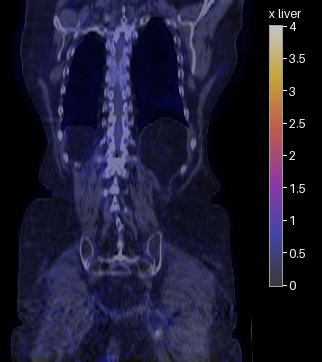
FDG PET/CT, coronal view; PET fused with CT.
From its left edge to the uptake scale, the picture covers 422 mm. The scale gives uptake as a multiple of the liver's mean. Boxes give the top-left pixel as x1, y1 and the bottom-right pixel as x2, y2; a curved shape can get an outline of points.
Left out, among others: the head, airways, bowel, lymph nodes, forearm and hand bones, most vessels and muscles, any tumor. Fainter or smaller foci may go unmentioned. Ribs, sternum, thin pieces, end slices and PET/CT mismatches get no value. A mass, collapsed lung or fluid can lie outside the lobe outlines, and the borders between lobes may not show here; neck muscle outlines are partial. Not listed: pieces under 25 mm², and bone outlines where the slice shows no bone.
The plane lies in the back part of the trunk.
Outlined structures:
- Left lower lobe: x1=132 y1=19 x2=185 y2=130; mean uptake 0.2 times the liver's
- Right lower lobe: x1=62 y1=41 x2=102 y2=127; mean uptake 0.3 times the liver's
- Left deep back muscles: x1=121 y1=172 x2=156 y2=252 and x1=127 y1=0 x2=142 y2=21; mean uptake 0.3 times the liver's
- Right deep back muscles: x1=77 y1=178 x2=115 y2=252 and x1=103 y1=3 x2=120 y2=27; mean uptake 0.3 times the liver's
- Left gluteus maximus: x1=160 y1=247 x2=214 y2=361; mean uptake 0.3 times the liver's
- Right gluteus maximus: x1=37 y1=243 x2=92 y2=361; mean uptake 0.3 times the liver's
- Left ilium: x1=146 y1=234 x2=161 y2=274; mean uptake 0.2 times the liver's
- Left ischium: x1=154 y1=331 x2=159 y2=339
- Right ilium: x1=80 y1=237 x2=93 y2=267; mean uptake 0.2 times the liver's
- Sacrum: x1=88 y1=247 x2=151 y2=277; mean uptake 0.3 times the liver's
- Left scapula: outline 204,0 213,0 213,2 210,3 203,18 200,18 193,28 191,37 191,46 194,50 193,74 192,50 189,46 190,28 182,27 181,24 178,24 178,16 181,22 195,22 203,8
- Right scapula: outline 55,16 58,19 60,27 66,28 67,31 69,28 76,28 79,22 77,30 69,30 68,33 65,34 59,58 62,46 62,37 60,31 55,27
- Vertebrae (parts of 16 levels): x1=122 y1=6 x2=124 y2=11 and x1=121 y1=16 x2=126 y2=24 and x1=115 y1=19 x2=139 y2=33 and x1=107 y1=31 x2=118 y2=40 and x1=125 y1=34 x2=131 y2=40 and x1=110 y1=47 x2=115 y2=61 and x1=121 y1=47 x2=126 y2=61 and x1=108 y1=62 x2=126 y2=77 and x1=108 y1=75 x2=126 y2=89 and x1=109 y1=90 x2=112 y2=99 and x1=122 y1=90 x2=126 y2=99 and x1=109 y1=103 x2=113 y2=118 and x1=123 y1=103 x2=126 y2=114 and x1=108 y1=115 x2=114 y2=130 and x1=122 y1=115 x2=127 y2=130 and x1=107 y1=131 x2=114 y2=149 and x1=121 y1=131 x2=128 y2=149 and x1=98 y1=150 x2=135 y2=177 and x1=103 y1=169 x2=107 y2=177 and x1=124 y1=169 x2=128 y2=177 and x1=107 y1=178 x2=118 y2=192 and x1=101 y1=190 x2=105 y2=196 and x1=110 y1=197 x2=119 y2=211 and x1=124 y1=206 x2=127 y2=211 and x1=116 y1=218 x2=123 y2=230 and x1=118 y1=234 x2=121 y2=242
- Right ribs: x1=75 y1=28 x2=106 y2=36 and x1=106 y1=41 x2=110 y2=49 and x1=67 y1=50 x2=73 y2=58 and x1=107 y1=56 x2=109 y2=65 and x1=63 y1=69 x2=68 y2=77 and x1=105 y1=75 x2=108 y2=80 and x1=61 y1=87 x2=64 y2=96 and x1=105 y1=87 x2=107 y2=96 and x1=103 y1=103 x2=107 y2=111 and x1=59 y1=106 x2=62 y2=114 and x1=102 y1=119 x2=106 y2=124 and x1=58 y1=131 x2=61 y2=139 and x1=102 y1=137 x2=104 y2=143 and x1=64 y1=153 x2=66 y2=161 and x1=75 y1=162 x2=78 y2=168
- Left ribs: x1=140 y1=19 x2=148 y2=24 and x1=167 y1=19 x2=175 y2=27 and x1=133 y1=31 x2=136 y2=36 and x1=174 y1=37 x2=180 y2=46 and x1=128 y1=44 x2=130 y2=52 and x1=178 y1=56 x2=182 y2=65 and x1=178 y1=69 x2=183 y2=80 and x1=179 y1=87 x2=183 y2=96 and x1=127 y1=87 x2=129 y2=96 and x1=129 y1=103 x2=131 y2=111 and x1=184 y1=109 x2=188 y2=121 and x1=129 y1=119 x2=132 y2=124 and x1=192 y1=137 x2=195 y2=149 and x1=130 y1=140 x2=134 y2=143 and x1=181 y1=165 x2=185 y2=174